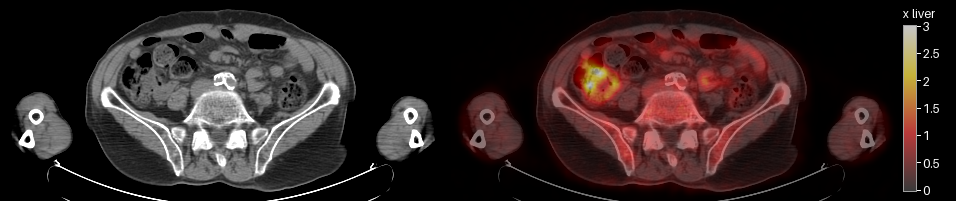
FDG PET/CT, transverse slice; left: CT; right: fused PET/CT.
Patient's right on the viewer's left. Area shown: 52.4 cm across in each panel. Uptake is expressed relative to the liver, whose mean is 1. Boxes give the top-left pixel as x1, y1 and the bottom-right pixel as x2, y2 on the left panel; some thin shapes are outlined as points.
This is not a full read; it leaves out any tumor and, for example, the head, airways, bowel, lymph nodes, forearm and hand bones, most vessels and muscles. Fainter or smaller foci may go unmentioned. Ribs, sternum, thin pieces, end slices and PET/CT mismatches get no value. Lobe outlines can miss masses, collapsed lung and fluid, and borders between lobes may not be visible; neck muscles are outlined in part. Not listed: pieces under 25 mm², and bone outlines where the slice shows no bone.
Pelvic level.
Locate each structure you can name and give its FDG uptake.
The left common iliac artery is at x1=225 y1=74 x2=236 y2=88. Right common iliac artery: x1=213 y1=73 x2=225 y2=84. Right common iliac vein at x1=191 y1=82 x2=205 y2=97. Left deep back muscles, x1=227 y1=151 x2=252 y2=179, mean uptake 0.3 times the liver's. Right deep back muscles, x1=186 y1=151 x2=216 y2=178, mean uptake 0.3 times the liver's. Left gluteus medius, outline 324,107 329,107 330,112 323,123 287,151 280,154 276,152 281,140 295,126, mean uptake 0.3 times the liver's. Right gluteus medius outline 112,110 128,116 148,129 160,142 163,152 160,154 154,151 130,133 113,118: mean uptake 0.3 times the liver's. The left psoas is at x1=253 y1=93 x2=270 y2=107. Left iliopsoas: x1=275 y1=113 x2=290 y2=119. The right psoas is at x1=167 y1=88 x2=187 y2=109, mean uptake 0.4 times the liver's. Right iliacus at x1=140 y1=112 x2=160 y2=119. The left ilium is at outline 329,82 337,87 337,102 324,106 291,126 276,143 263,172 257,174 257,152 271,130 307,109, mean uptake 0.7 times the liver's. The right ilium is at outline 106,87 138,115 162,124 168,130 181,153 183,168 180,174 176,174 167,159 162,142 151,129 127,113 103,104 102,92, mean uptake 0.8 times the liver's. The sacrum is at x1=251 y1=128 x2=267 y2=142 and x1=171 y1=128 x2=185 y2=140 and x1=234 y1=132 x2=245 y2=143 and x1=194 y1=134 x2=200 y2=144 and x1=217 y1=154 x2=222 y2=163. The vertebra is at x1=184 y1=91 x2=252 y2=126 and x1=198 y1=137 x2=210 y2=148 and x1=227 y1=137 x2=240 y2=148, mean uptake 1.0 times the liver's.
There is also increased uptake at x1=134 y1=66 x2=154 y2=91 (peak over 3 x liver, where the scale ends), outside the named organs.